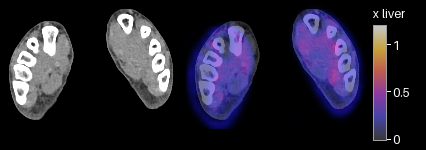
PET/CT with FDG, transverse slice; left: CT; right: fused PET/CT.
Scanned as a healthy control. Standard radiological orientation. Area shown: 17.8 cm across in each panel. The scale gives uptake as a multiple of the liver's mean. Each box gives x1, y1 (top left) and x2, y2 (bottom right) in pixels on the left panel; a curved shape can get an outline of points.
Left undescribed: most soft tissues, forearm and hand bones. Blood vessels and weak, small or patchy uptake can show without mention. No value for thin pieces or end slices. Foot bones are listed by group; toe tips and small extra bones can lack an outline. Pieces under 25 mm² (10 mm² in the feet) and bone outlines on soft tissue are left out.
The slice passes through the ankles or feet.
| Structure | Location | Uptake |
|---|---|---|
| left metatarsal bones | outline 142,25 149,28 164,56 169,71 164,91 160,90 157,74 152,68 149,40 140,33 and x1=117 y1=13 x2=133 y2=34 | mean uptake 0.2 times the liver's |
| right metatarsal bones | x1=13 y1=25 x2=57 y2=104 | mean uptake 0.2 times the liver's |